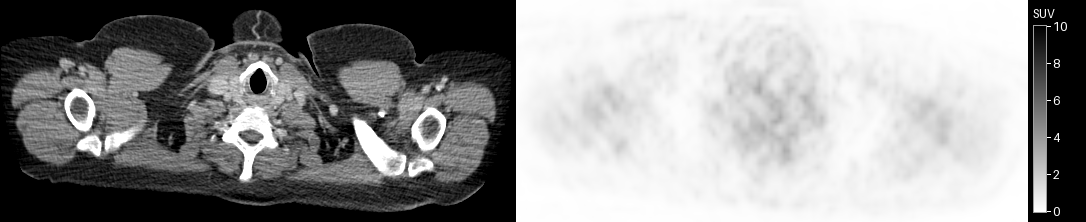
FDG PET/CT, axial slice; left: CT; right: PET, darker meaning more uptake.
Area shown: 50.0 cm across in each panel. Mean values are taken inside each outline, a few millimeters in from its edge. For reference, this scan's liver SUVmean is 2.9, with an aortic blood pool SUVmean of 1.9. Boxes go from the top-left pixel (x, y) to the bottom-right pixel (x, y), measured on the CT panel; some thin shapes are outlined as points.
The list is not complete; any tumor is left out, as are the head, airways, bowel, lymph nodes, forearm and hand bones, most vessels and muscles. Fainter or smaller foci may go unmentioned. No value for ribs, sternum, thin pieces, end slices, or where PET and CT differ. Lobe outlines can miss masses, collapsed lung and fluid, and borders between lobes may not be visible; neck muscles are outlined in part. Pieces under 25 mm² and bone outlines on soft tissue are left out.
Lower neck.
Anatomy and uptake:
- Left thyroid lobe: (271, 83) to (290, 106)
- Right thyroid lobe: (230, 79) to (243, 104)
- Left deep back muscles (part): (255, 150) to (288, 175); SUVmean about 1.6
- Right deep back muscles (part): (206, 142) to (240, 169); SUVmean about 1.0
- Left clavicle: (353, 118) to (405, 173); SUVmean about 0.9
- Right clavicle: (105, 128) to (138, 149)
- Left humerus: (411, 107) to (445, 154); SUVmean about 1.8
- Right humerus: (65, 88) to (95, 133); SUVmean about 1.7
- Left scapula: (408, 154) to (432, 176); SUVmean about 0.8
- Right scapula: (78, 133) to (100, 154); SUVmean about 0.8
- Cervical vertebra: outline (245, 112) (258, 112) (268, 118) (277, 146) (259, 149) (252, 158) (251, 175) (242, 180) (239, 176) (244, 169) (244, 153) (231, 141) (222, 140) (224, 132) (213, 124) (225, 123) (231, 127) (230, 121) and (275, 129) to (286, 135); SUVmean about 2.1